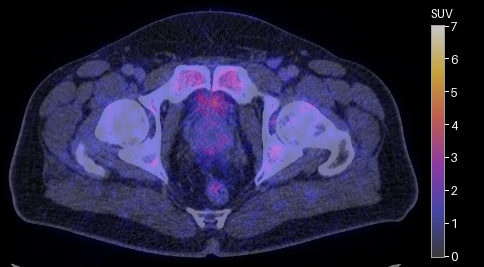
18F-FDG PET/CT, transverse slice; fused image.
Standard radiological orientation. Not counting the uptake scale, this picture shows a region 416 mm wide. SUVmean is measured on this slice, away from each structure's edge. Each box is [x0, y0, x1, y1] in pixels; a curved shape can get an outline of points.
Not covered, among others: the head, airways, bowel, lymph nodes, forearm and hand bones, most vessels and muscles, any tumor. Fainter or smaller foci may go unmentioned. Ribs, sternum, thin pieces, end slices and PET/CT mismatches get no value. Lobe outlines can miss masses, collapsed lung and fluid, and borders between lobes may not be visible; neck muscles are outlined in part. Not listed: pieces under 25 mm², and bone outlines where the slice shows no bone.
Pelvis.
[{"structure": "urinary bladder", "location": "[203, 100, 225, 106]"}, {"structure": "left femoral artery", "location": "[288, 66, 298, 76]"}, {"structure": "right femoral artery", "location": "[122, 64, 133, 74]"}, {"structure": "left femoral vein", "location": "[279, 69, 287, 79]"}, {"structure": "right femoral vein", "location": "[133, 67, 144, 79]"}, {"structure": "left gluteus maximus", "location": "[228, 167, 375, 236]", "uptake": "SUVmean 0.6"}, {"structure": "right gluteus maximus", "location": "[51, 172, 189, 234]", "uptake": "SUVmean 0.6"}, {"structure": "right gluteus medius", "location": "[44, 126, 80, 170]", "uptake": "SUVmean 0.7"}, {"structure": "left iliopsoas", "location": "[296, 75, 334, 113]", "uptake": "SUVmean 0.9"}, {"structure": "right iliopsoas", "location": "[96, 74, 127, 94]", "uptake": "SUVmean 0.7"}, {"structure": "left hip bone around the acetabulum", "location": "outline 265,95 278,101 267,121 269,130 297,146 301,154 277,173 256,183 254,177 261,170 264,159 262,112", "uptake": "SUVmean 1.5"}, {"structure": "left pubic bone", "location": "[213, 66, 257, 102]", "uptake": "SUVmean 2.2"}, {"structure": "right hip bone", "location": "outline 181,64 206,67 209,86 196,88 184,99 167,102 161,109 160,162 166,174 164,180 122,159 119,152 147,139 153,126 153,114 139,98 166,84 174,69", "uptake": "SUVmean 1.7"}, {"structure": "sacrum", "location": "[188, 209, 229, 227]"}, {"structure": "left femur", "location": "[276, 101, 354, 174]", "uptake": "SUVmean 1.1"}, {"structure": "right femur", "location": "[93, 99, 148, 148] and [76, 142, 105, 175]", "uptake": "SUVmean 1.1"}]